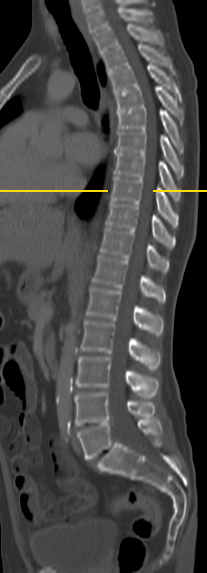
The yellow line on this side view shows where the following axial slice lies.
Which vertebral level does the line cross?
The slice is at T9.
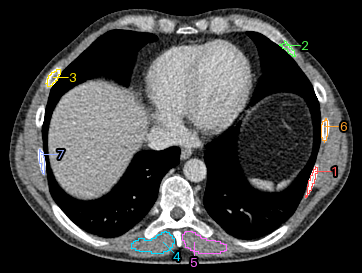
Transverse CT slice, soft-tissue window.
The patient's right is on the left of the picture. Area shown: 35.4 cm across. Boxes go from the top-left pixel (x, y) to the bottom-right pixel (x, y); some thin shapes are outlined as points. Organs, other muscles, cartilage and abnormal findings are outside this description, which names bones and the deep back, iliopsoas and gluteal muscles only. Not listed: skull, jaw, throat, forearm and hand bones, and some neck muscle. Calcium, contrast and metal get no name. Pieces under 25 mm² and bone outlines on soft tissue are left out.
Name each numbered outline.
1: left 8th rib
2: left 5th rib
3: right 6th rib
4: right deep back muscles
5: left deep back muscles
6: left 7th rib
7: right 8th rib
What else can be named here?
Part of T8: (173, 231) to (180, 245)
T9 vertebra: (145, 177) to (210, 237)
Left 6th rib: (315, 83) to (326, 102)
Left 9th rib: outline (281, 228) (286, 228) (281, 236) (263, 247) (248, 248) (238, 243) (252, 243) (261, 240)
Right 7th rib: (36, 107) to (44, 126)
Right 9th rib: outline (53, 206) (57, 206) (64, 216) (85, 235) (93, 240) (107, 243) (94, 245) (73, 233) (56, 216)
Sternum: (180, 27) to (194, 32)